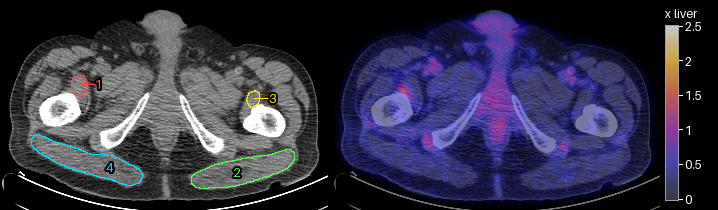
[18F]FDG PET/CT, axial slice; CT on the left, PET fused with CT on the right.
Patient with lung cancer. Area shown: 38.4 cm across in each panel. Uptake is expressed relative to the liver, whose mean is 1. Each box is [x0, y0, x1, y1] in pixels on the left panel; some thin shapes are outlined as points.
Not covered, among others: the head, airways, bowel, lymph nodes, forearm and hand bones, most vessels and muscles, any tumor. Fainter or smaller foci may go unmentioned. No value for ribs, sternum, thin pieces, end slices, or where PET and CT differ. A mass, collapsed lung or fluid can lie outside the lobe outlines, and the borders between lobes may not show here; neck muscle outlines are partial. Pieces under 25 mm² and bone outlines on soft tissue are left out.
Pelvic level.
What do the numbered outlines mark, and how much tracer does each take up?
1: right iliopsoas, mean uptake 0.5 times the liver's
2: left gluteus maximus, mean uptake 0.3 times the liver's
3: left iliopsoas
4: right gluteus maximus, mean uptake 0.3 times the liver's
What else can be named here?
Left inferior pubic (ischiopubic) ramus and ischium: outline 179,95 185,98 200,124 222,140 222,148 218,152 211,152 204,147 181,108; mean uptake 0.4 times the liver's
Right inferior pubic (ischiopubic) ramus and ischium: outline 146,93 149,95 143,109 122,140 117,145 106,148 101,143 100,132 122,123; mean uptake 0.4 times the liver's
Left femur: [244, 104, 285, 137]; mean uptake 0.3 times the liver's
Right femur: [39, 93, 79, 126]; mean uptake 0.3 times the liver's